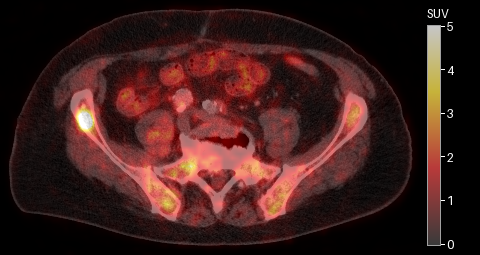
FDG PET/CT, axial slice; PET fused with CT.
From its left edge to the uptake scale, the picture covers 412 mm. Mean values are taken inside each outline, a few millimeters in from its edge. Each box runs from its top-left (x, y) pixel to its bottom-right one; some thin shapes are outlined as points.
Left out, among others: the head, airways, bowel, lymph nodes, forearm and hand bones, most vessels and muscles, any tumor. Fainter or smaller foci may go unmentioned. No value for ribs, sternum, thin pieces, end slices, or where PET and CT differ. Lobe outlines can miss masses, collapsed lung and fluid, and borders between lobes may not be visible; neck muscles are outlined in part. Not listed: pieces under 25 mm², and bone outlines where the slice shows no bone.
The slice passes through the pelvis.
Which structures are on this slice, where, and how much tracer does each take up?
| Structure | Location | Uptake |
|---|---|---|
| left common iliac artery | (202, 100) to (226, 113) | - |
| right iliac artery | (173, 89) to (192, 112) | SUVmean 1.7 |
| left iliac vein | (193, 109) to (229, 125) | - |
| right common iliac vein | (176, 114) to (189, 132) | - |
| left deep back muscles | (225, 194) to (258, 225) | SUVmean 0.7 |
| right deep back muscles | (182, 193) to (212, 225) | SUVmean 0.8 |
| right gluteus maximus | (128, 206) to (149, 216) | - |
| left gluteus medius | outline (365, 126) (369, 144) (360, 167) (337, 187) (325, 190) (303, 204) (293, 205) (293, 194) (301, 183) (331, 160) | SUVmean 0.6 |
| right gluteus medius | outline (67, 125) (80, 129) (121, 173) (140, 186) (146, 194) (146, 202) (130, 198) (73, 164) (65, 152) | SUVmean 0.8 |
| left psoas | (259, 109) to (297, 155) | SUVmean 0.8 |
| left iliacus | outline (341, 106) (340, 124) (331, 142) (308, 161) (297, 164) (288, 161) (288, 157) (309, 148) (332, 127) | SUVmean 0.7 |
| right iliopsoas | (110, 111) to (172, 164) | SUVmean 1.4 |
| left ilium | outline (349, 91) (360, 96) (366, 105) (366, 119) (360, 130) (295, 185) (284, 203) (284, 213) (265, 219) (259, 199) (279, 178) (284, 165) (304, 165) (324, 152) (341, 125) (345, 96) | SUVmean 2.0 |
| right ilium | outline (84, 88) (89, 88) (92, 93) (98, 128) (115, 155) (128, 165) (149, 166) (180, 200) (174, 221) (152, 212) (152, 202) (136, 180) (82, 130) (71, 110) (71, 97) | SUVmean 2.0 outside the focus |
| sacrum | outline (188, 137) (199, 142) (220, 143) (227, 149) (233, 145) (247, 146) (253, 159) (277, 166) (280, 172) (272, 178) (262, 176) (254, 184) (239, 179) (224, 194) (220, 207) (216, 207) (197, 182) (188, 179) (181, 184) (155, 173) (155, 166) (167, 165) (181, 158) (182, 145) | SUVmean 2.0 |
Focal uptake in the right ilium, at (78, 111) to (92, 129): peak above SUV 5, the top of the scale.